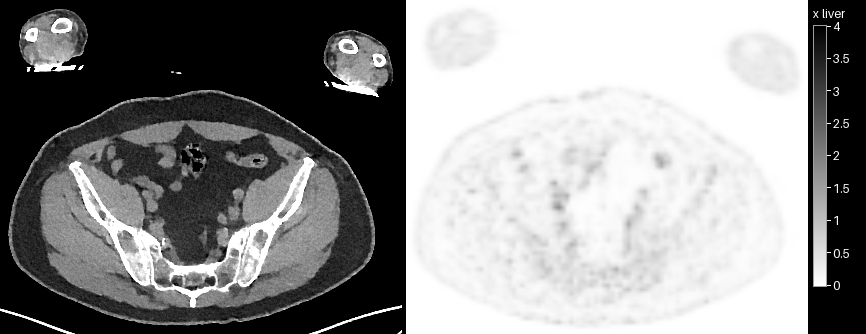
FDG PET/CT, transverse slice; CT on the left, PET in inverted gray scale on the right.
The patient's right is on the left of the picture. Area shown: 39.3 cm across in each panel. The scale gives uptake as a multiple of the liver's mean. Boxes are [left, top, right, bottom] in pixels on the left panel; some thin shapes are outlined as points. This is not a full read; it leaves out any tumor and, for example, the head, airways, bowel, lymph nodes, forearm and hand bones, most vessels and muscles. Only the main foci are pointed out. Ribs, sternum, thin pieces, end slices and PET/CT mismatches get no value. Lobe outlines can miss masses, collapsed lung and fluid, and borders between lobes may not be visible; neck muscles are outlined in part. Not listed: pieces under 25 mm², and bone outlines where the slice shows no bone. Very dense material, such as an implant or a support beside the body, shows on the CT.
The slice passes through the pelvis.
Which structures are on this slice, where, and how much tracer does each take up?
| Structure | Location | Uptake |
|---|---|---|
| left iliac artery | [233, 189, 243, 198] | - |
| right iliac artery | [142, 190, 150, 198] | - |
| left iliac vein | [228, 204, 239, 220] | - |
| right iliac vein | [147, 198, 156, 211] | - |
| left paraspinal muscles | [204, 293, 224, 303] | - |
| right paraspinal muscles | [160, 290, 187, 305] | about 0.3 x liver |
| left gluteus maximus | outline 319,253 324,255 320,268 300,283 266,297 240,300 240,296 268,276 300,266 | about 0.2 x liver |
| right gluteus maximus | outline 50,252 135,284 150,299 150,305 136,305 79,285 51,265 47,257 | about 0.2 x liver |
| left gluteus medius | outline 324,178 329,178 335,187 332,235 276,268 265,268 277,242 314,208 | about 0.2 x liver |
| right gluteus medius | [42, 181, 119, 268] | about 0.2 x liver |
| left gluteus minimus | outline 313,169 321,173 321,181 312,208 301,220 281,231 282,222 301,203 308,173 | about 0.2 x liver |
| right gluteus minimus | outline 63,175 72,176 82,204 109,237 103,238 91,231 71,211 60,181 | about 0.2 x liver |
| left iliopsoas muscle | [242, 159, 301, 221] | about 0.2 x liver |
| right iliopsoas muscle | [88, 169, 141, 223] | about 0.2 x liver |
| left iliac bone | outline 307,157 314,163 306,178 299,206 274,232 256,279 241,286 238,277 248,240 246,231 252,224 271,216 | about 0.4 x liver |
| right iliac bone | outline 74,161 78,161 108,210 139,234 148,263 148,277 144,283 132,279 111,235 89,214 76,177 69,168 | about 0.5 x liver |
| sacrum | outline 237,232 245,234 245,243 236,282 227,291 209,289 191,306 189,297 182,292 157,289 152,285 151,264 140,239 143,234 150,235 159,243 159,251 166,261 177,267 190,267 210,266 223,261 228,254 229,241 | about 0.5 x liver |